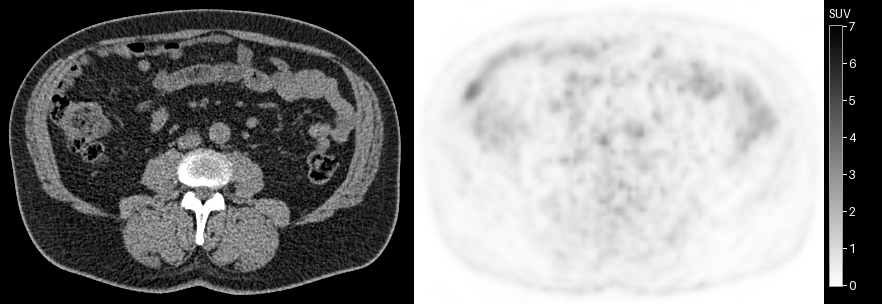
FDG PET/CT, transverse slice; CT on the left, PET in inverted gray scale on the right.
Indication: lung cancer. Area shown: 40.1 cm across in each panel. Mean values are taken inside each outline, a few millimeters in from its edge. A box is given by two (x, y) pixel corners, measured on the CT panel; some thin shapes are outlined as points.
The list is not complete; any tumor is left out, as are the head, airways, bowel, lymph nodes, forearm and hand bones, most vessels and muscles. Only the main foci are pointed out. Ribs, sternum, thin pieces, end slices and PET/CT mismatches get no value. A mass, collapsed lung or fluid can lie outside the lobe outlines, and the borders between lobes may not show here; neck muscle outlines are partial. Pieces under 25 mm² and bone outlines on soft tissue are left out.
Abdominal level.
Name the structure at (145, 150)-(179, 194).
Right psoas, SUVmean 0.8.
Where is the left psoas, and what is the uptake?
At (232, 153)-(261, 195); SUVmean 0.7.
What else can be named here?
Right deep back muscles: (126, 209)-(194, 262); SUVmean 0.7
Inferior vena cava: (179, 133)-(201, 148); SUVmean 2.1
Aorta: (209, 123)-(230, 143); SUVmean 1.8
Vertebrae (parts of two levels): (180, 164)-(211, 185) and (182, 192)-(193, 205) and (214, 193)-(225, 208) and outline (192, 196) (202, 206) (214, 198) (219, 207) (207, 213) (202, 229) (202, 243) (197, 243) (197, 215) (193, 209) (186, 208); SUVmean 1.4
Left deep back muscles: (208, 209)-(274, 265); SUVmean 0.7